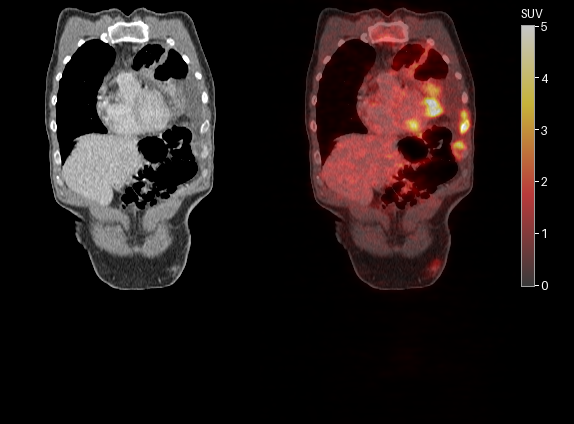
PET/CT with FDG, coronal reformat; CT on the left, PET fused with CT on the right.
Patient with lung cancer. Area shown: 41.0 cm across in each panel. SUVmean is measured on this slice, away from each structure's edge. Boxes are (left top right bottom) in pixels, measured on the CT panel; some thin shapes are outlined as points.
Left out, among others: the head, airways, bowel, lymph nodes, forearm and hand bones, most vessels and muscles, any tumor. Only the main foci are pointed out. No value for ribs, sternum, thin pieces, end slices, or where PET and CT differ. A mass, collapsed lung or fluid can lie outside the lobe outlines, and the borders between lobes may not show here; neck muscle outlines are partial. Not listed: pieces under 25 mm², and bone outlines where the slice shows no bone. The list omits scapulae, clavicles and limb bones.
The plane lies in the front part of the trunk.
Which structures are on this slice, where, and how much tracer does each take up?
Liver, (62 135 142 205), SUVmean 1.4. Right lower lobe: (60 144 70 162). Right middle lobe, (55 90 106 147), SUVmean 0.3, well below the liver. Left upper lobe, (133 45 186 80), SUVmean 0.9, below the liver. Right upper lobe, (57 39 114 97), SUVmean 0.3, well below the liver. Stomach (135 137 168 179): SUVmean 0.5, well below the liver. Myocardium (132 88 170 132): SUVmean 1.8, above the liver. The right atrium is at (95 86 109 121), SUVmean 1.0, below the liver. The left ventricle is at (142 96 164 127), SUVmean 1.7, above the liver. The right ventricle is at (108 81 145 136), SUVmean 1.2, similar to the liver. Pulmonary artery: (116 73 134 80). Sternum at (108 23 147 42). Right ribs at (78 39 83 46) and (63 56 68 63) and (57 73 61 80) and (52 96 56 104) and (50 122 56 130) and (54 152 59 157). The left ribs are at (168 39 173 44) and (182 56 188 63) and (196 73 200 78) and (202 92 206 102) and (201 120 207 130).
A focus of increased uptake lies in the chest, left of the midline, at (199 111 209 132); peak above SUV 5, the top of the scale. Focal uptake in the chest, left of the midline, at (167 84 182 115): peak above SUV 5, the top of the scale. A focus of increased uptake lies in the lower chest or upper abdomen, left of the midline, at (197 144 200 145); peak SUV 4.2 in this picture.